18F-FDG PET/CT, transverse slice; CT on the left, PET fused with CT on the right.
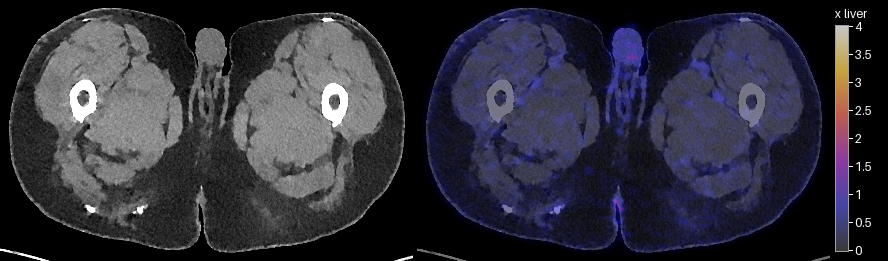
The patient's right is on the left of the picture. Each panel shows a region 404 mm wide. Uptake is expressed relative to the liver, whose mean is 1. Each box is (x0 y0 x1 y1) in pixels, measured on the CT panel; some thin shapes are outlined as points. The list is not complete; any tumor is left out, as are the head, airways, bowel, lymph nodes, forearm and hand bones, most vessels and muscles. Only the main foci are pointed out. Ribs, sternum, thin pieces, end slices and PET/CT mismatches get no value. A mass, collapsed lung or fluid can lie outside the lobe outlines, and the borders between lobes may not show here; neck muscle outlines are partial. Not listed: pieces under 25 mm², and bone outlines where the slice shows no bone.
Upper thighs.
Anatomy and uptake:
- Right gluteus maximus: (61 153 102 199); mean uptake 0.3 times the liver's
- Left femur: (322 81 349 126); mean uptake 0.2 times the liver's
- Right femur: (69 78 97 121); mean uptake 0.2 times the liver's